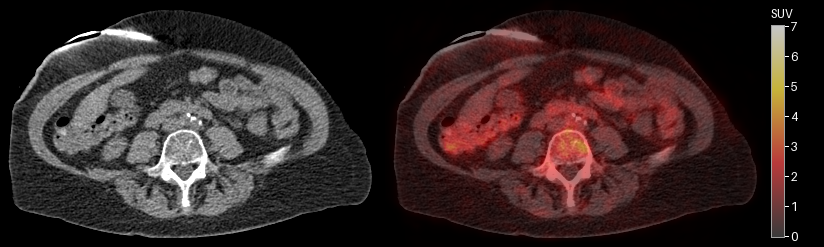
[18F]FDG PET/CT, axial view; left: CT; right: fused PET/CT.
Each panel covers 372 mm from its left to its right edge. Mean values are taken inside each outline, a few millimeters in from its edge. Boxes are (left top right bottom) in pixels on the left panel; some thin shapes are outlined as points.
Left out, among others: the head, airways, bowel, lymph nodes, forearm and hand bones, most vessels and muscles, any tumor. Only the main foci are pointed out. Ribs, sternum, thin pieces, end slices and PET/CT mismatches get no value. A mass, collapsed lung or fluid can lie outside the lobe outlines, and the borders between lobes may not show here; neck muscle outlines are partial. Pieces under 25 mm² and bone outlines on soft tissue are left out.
Level of the iliac crests.
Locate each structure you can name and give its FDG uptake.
The gallbladder is at (110 90 134 106). Right kidney at (102 138 126 160). The liver is at outline 132,69 143,72 131,82 115,86 109,92 106,108 89,126 79,129 73,120 79,103 119,73. Aorta: (182 115 189 122). The left common iliac artery is at (190 117 201 126). IVC at (164 118 178 129). The left paraspinal muscles are at (193 172 252 214), mean SUV 0.8. Right paraspinal muscles (116 177 180 216): mean SUV 0.8. The left psoas muscle is at (209 126 240 157), mean SUV 1.0. The right psoas muscle is at (127 130 157 162), mean SUV 0.8. Left iliac bone: (261 146 289 165). Vertebra (147 130 209 206): mean SUV 2.7.